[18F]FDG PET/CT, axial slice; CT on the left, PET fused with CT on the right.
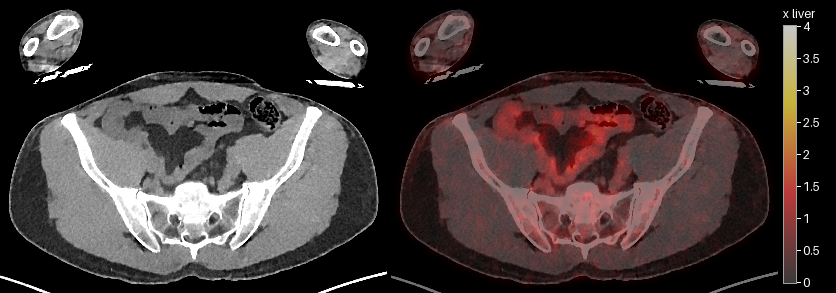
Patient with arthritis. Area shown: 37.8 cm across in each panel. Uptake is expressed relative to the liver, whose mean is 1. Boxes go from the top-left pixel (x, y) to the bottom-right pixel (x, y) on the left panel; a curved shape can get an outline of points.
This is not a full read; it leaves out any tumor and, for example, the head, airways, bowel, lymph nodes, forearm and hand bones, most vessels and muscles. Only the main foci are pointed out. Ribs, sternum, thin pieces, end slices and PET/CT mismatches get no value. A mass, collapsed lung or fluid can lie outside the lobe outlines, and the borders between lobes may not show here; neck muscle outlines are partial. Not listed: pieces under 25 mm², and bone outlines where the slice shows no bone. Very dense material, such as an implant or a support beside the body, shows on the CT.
Pelvic level.
Anatomy and uptake:
- Left iliac artery: (226, 146) to (231, 155)
- Right iliac artery: (146, 149) to (151, 159)
- Left iliac vein: (226, 160) to (239, 178)
- Right iliac vein: (146, 159) to (158, 171)
- Left deep back muscles: (200, 245) to (225, 265); mean uptake 0.3 times the liver's
- Right deep back muscles: (163, 245) to (188, 265); mean uptake 0.3 times the liver's
- Left gluteus maximus: outline (325, 203) (332, 205) (332, 215) (313, 235) (258, 261) (240, 262) (237, 258) (240, 251) (268, 226) (304, 216); mean uptake 0.2 times the liver's
- Right gluteus maximus: outline (49, 199) (59, 200) (91, 222) (135, 242) (155, 259) (155, 267) (139, 267) (109, 258) (74, 241) (55, 221); mean uptake 0.3 times the liver's
- Left gluteus medius: outline (331, 126) (336, 126) (342, 136) (342, 156) (333, 190) (266, 221) (266, 212) (271, 205) (311, 168); mean uptake 0.2 times the liver's
- Right gluteus medius: outline (46, 134) (59, 140) (65, 164) (74, 178) (110, 203) (121, 217) (121, 224) (108, 224) (52, 193) (42, 153) (42, 140); mean uptake 0.3 times the liver's
- Left gluteus minimus: outline (320, 119) (325, 122) (325, 135) (315, 159) (298, 179) (285, 185) (302, 162) (309, 132); mean uptake 0.3 times the liver's
- Right gluteus minimus: outline (59, 129) (67, 132) (79, 164) (101, 191) (72, 173) (63, 156); mean uptake 0.2 times the liver's
- Left iliopsoas: (231, 112) to (304, 179); mean uptake 0.2 times the liver's
- Right iliopsoas: (85, 128) to (147, 185); mean uptake 0.3 times the liver's
- Left ilium: outline (309, 107) (320, 108) (321, 114) (309, 131) (302, 161) (291, 177) (272, 193) (259, 226) (248, 240) (232, 249) (243, 216) (247, 185) (266, 181) (286, 163); mean uptake 0.5 times the liver's
- Right ilium: outline (66, 113) (73, 113) (97, 167) (120, 187) (136, 190) (136, 198) (145, 211) (146, 226) (156, 244) (154, 252) (130, 233) (111, 194) (84, 170) (74, 136) (61, 123); mean uptake 0.5 times the liver's
- Sacrum: (137, 182) to (246, 258); mean uptake 0.6 times the liver's